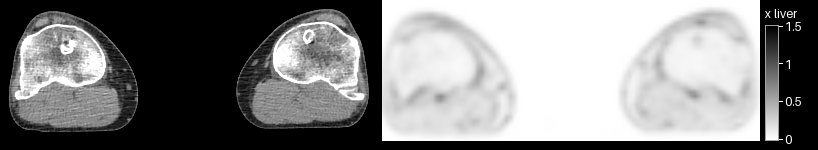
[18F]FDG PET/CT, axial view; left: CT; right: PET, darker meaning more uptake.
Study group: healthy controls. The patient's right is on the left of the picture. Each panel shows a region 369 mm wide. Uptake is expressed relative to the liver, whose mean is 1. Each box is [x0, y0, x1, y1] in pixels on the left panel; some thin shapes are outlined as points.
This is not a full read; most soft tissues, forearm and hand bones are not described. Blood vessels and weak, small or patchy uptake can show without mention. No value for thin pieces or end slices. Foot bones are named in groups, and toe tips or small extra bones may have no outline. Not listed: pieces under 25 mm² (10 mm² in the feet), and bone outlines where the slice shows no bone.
Level of the knees.
Structures:
Left fibula: [339, 84, 363, 99]
Right fibula: [15, 83, 38, 98]
Left tibia: [273, 21, 359, 91]; mean uptake 0.1 times the liver's
Right tibia: [20, 24, 105, 89]; mean uptake 0.1 times the liver's